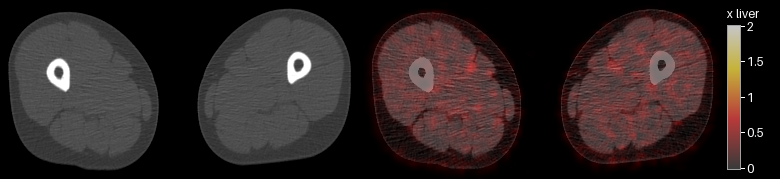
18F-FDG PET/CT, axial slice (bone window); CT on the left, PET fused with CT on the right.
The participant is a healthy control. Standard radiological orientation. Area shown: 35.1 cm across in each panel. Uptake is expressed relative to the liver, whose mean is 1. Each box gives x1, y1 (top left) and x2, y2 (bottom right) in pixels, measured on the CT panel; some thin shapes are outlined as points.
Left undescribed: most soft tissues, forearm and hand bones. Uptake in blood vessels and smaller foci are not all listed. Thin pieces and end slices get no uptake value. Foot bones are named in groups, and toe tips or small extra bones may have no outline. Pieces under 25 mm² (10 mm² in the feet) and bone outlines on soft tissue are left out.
The slice passes through the thighs.
On this slice:
Left femur: x1=286 y1=50 x2=311 y2=84; mean uptake 0.1 times the liver's
Right femur: x1=46 y1=57 x2=70 y2=92; mean uptake 0.1 times the liver's